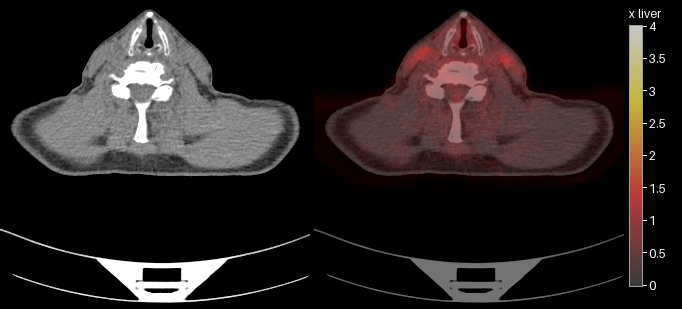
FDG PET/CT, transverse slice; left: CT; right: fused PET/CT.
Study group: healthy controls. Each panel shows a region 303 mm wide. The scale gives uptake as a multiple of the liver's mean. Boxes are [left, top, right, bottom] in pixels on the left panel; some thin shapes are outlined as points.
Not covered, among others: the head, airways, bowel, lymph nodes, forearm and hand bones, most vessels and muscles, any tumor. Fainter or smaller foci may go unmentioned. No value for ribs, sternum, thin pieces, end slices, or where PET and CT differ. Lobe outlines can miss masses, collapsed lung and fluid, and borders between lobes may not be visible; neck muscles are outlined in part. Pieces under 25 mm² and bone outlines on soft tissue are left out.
Lower neck.
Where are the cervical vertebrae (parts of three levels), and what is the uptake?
At [130, 62, 157, 70] and outline 158,63 162,66 160,81 171,81 159,85 129,82 125,85 128,98 121,98 112,91 112,86 115,89 121,86 110,75 122,79 127,68 148,74 157,68 and [155, 85, 171, 96] and [152, 92, 168, 99] and [135, 103, 146, 142]; mean uptake 0.7 times the liver's.
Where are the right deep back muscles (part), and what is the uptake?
At [107, 108, 133, 139]; mean uptake 0.4 times the liver's.
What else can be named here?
Left deep back muscles (part): [150, 109, 180, 144]; mean uptake 0.4 times the liver's